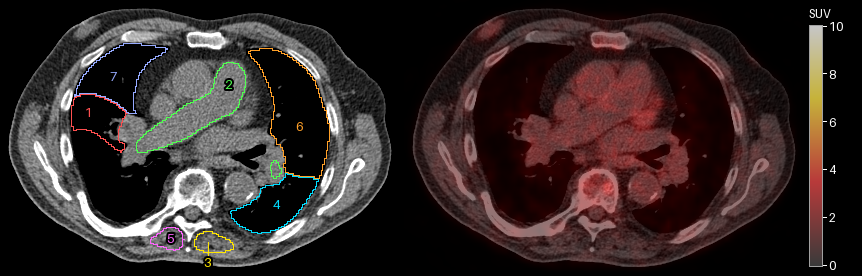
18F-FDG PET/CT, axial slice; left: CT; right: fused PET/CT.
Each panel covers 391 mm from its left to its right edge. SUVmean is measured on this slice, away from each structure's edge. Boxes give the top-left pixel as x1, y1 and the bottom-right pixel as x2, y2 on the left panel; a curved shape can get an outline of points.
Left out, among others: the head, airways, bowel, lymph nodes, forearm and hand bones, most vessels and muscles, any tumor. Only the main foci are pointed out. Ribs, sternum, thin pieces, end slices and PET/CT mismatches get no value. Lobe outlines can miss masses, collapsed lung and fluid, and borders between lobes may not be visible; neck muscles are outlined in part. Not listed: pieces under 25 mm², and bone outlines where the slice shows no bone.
Thoracic level.
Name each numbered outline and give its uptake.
1: right middle lobe, SUVmean 0.7
2: pulmonary artery, SUVmean 1.7
3: left deep back muscles, SUVmean 0.8
4: left lower lobe, SUVmean 0.8
5: right deep back muscles, SUVmean 0.7
6: left upper lobe, SUVmean 0.7
7: right upper lobe, SUVmean 0.5
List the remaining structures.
Right lower lobe: x1=73 y1=130 x2=172 y2=219; SUVmean 0.6
Aorta: x1=173 y1=62 x2=210 y2=98 and x1=225 y1=171 x2=256 y2=204; SUVmean 1.8
Left scapula: outline 356,158 363,161 363,166 348,176 340,197 318,214 317,212 321,207 329,204 338,196 349,167
Right scapula: outline 36,142 42,147 49,164 55,171 60,187 71,199 67,199 55,188 51,175 35,152
Sternum: x1=187 y1=32 x2=225 y2=48
Vertebra: x1=173 y1=169 x2=213 y2=212 and outline 174,216 181,217 181,220 187,225 207,222 211,223 212,227 196,228 191,233 191,238 187,239 187,234 182,234 182,228 174,223; SUVmean 2.3
Right ribs: x1=122 y1=33 x2=127 y2=41 and x1=82 y1=48 x2=102 y2=66 and x1=62 y1=90 x2=72 y2=110 and x1=60 y1=136 x2=72 y2=166 and outline 79,193 84,194 88,210 103,224 113,228 130,227 167,205 173,213 156,231 146,235 105,235 86,219 77,196
Left ribs: x1=290 y1=51 x2=319 y2=79 and x1=327 y1=105 x2=338 y2=135 and x1=320 y1=167 x2=333 y2=195 and outline 302,219 304,221 301,226 289,236 276,243 266,243 266,240 270,239 276,231